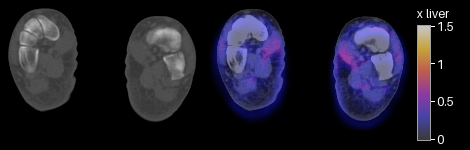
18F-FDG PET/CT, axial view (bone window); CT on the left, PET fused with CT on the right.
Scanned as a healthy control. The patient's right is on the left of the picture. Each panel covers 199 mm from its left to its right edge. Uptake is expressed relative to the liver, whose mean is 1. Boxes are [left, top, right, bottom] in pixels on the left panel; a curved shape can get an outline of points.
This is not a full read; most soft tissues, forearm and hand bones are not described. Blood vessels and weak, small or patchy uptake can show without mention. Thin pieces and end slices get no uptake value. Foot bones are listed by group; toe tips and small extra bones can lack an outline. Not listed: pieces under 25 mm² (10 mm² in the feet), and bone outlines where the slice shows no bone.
The slice passes through the ankles or feet.
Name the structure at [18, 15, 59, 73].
Right tarsal bones, mean uptake 0.2 times the liver's.
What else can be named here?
Left tarsal bones: [144, 25, 184, 82]; mean uptake 0.2 times the liver's